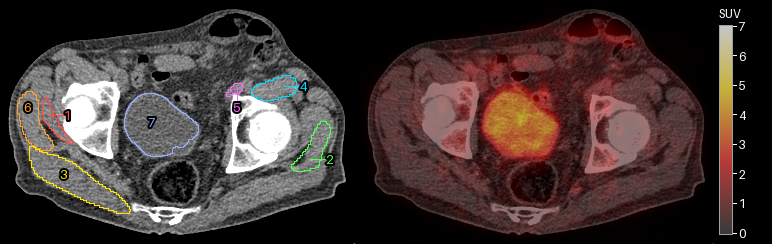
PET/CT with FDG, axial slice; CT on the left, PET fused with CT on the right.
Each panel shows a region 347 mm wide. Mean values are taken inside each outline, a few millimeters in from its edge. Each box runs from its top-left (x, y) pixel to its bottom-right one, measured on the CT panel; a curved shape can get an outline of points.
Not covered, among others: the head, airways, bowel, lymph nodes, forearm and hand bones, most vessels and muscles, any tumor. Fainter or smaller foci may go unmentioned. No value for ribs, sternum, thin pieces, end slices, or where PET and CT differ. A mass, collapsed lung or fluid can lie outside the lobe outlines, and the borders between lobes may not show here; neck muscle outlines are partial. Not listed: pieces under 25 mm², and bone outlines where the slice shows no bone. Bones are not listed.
Pelvis.
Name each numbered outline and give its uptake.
1: right gluteus minimus, SUVmean 0.7
2: left gluteus medius, SUVmean 0.6
3: right gluteus maximus, SUVmean 0.5
4: left iliopsoas, SUVmean 0.7
5: left external iliac or femoral vein
6: right gluteus medius, SUVmean 0.6
7: urinary bladder, peak SUV 4.9 in this picture
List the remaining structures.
Left external iliac or femoral artery: (242, 78) to (252, 88)
Right external iliac or femoral artery: (105, 61) to (113, 71)
Right external iliac or femoral vein: (113, 67) to (125, 83)
Left gluteus maximus: outline (319, 166) (322, 168) (321, 179) (310, 187) (273, 197) (224, 219) (203, 217) (210, 204) (243, 184) (274, 175) (310, 171); SUVmean 0.6
Left gluteus minimus: outline (308, 111) (313, 111) (315, 119) (306, 145) (292, 159) (283, 160) (283, 154) (299, 137); SUVmean 0.7
Right iliopsoas: (62, 54) to (105, 80); SUVmean 0.7
On PET there is increased uptake at (132, 115) to (149, 135), (143, 106) to (182, 126) and (182, 124) to (190, 132), in or next to the urinary bladder (brightest of these: peak SUV 4.9 in this picture).